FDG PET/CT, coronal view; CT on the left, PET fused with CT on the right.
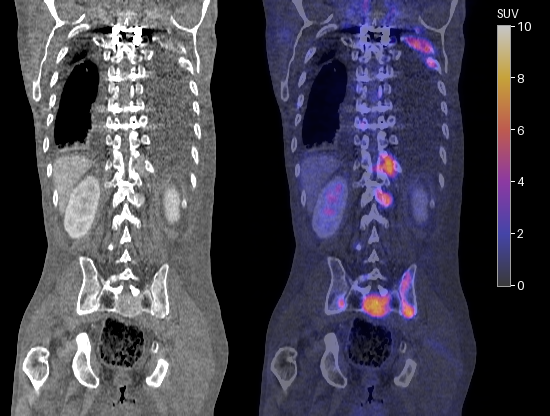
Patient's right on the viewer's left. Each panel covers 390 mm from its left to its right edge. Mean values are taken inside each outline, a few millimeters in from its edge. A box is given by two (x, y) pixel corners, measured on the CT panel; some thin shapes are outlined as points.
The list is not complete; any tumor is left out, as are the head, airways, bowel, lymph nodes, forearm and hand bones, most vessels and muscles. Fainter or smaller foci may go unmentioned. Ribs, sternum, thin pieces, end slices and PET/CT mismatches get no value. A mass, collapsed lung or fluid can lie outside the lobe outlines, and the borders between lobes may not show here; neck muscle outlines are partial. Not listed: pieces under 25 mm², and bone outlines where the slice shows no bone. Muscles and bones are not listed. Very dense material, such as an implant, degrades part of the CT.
The plane lies in the back part of the trunk.
Anatomy and uptake:
- Left kidney: (163, 187)-(179, 224)
- Right kidney: (64, 176)-(99, 237); mean SUV 2.0
- Liver: (52, 157)-(91, 213); mean SUV 1.2
- Lower lobe of the right lung: (54, 60)-(97, 145); mean SUV 0.4
- Upper lobe of the right lung: (69, 49)-(86, 65)
There is a focus of increased uptake at the edge of the sacrum (SUV up to 7.9 here), at (114, 294)-(140, 316). Focal uptake at the edge of the spine, at (128, 156)-(146, 175): SUV up to 7.5 here. There is a focus of increased uptake in the left iliac bone (SUV up to 7.3 here), at (154, 300)-(165, 318). A focus of increased uptake lies at the edge of the spine, at (129, 191)-(141, 203); SUV up to 5.9 here. Focal uptake at the edge of a left rib, at (157, 37)-(183, 53): SUV up to 5.4 here. There is a focus of increased uptake in the right iliac bone (SUV up to 5.2 here), at (91, 300)-(94, 306). Uptake next to a vertebra can come from degenerative change or muscle, though infection, inflammation or a tumor can look alike.